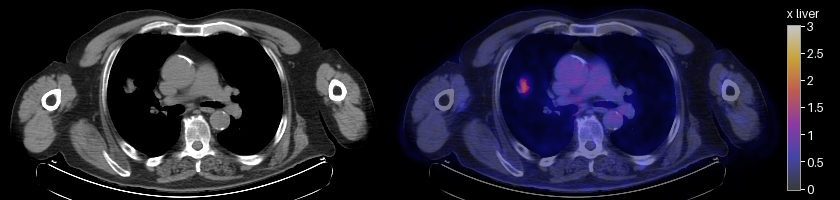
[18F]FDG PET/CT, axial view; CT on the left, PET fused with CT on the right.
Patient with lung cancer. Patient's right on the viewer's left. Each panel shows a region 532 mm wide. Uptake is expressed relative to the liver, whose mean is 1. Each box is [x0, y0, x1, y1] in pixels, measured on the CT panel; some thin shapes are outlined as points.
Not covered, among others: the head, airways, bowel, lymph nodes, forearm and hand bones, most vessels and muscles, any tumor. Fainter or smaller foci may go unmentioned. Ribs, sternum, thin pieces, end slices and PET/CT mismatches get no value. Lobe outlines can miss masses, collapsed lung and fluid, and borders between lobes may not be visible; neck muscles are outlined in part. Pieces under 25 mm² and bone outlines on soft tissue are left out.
Thoracic level.
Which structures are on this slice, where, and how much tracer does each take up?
[{"structure": "left lower lobe", "location": "[218, 114, 280, 155]", "uptake": "mean uptake 0.3 times the liver's"}, {"structure": "right lower lobe", "location": "[126, 116, 180, 156]", "uptake": "mean uptake 0.4 times the liver's"}, {"structure": "left upper lobe", "location": "[188, 34, 281, 117]", "uptake": "mean uptake 0.2 times the liver's"}, {"structure": "right upper lobe", "location": "[107, 34, 182, 138]", "uptake": "mean uptake 0.3 times the liver's"}, {"structure": "aorta", "location": "[162, 56, 194, 87] and [209, 111, 229, 129]", "uptake": "mean uptake 0.8 times the liver's"}, {"structure": "pulmonary artery", "location": "outline 203,65 208,65 214,70 217,83 231,101 239,107 239,112 227,111 219,102 205,94 185,97 198,70 and [166, 99, 172, 103]", "uptake": "mean uptake 0.8 times the liver's"}, {"structure": "left deep back muscles", "location": "[202, 157, 230, 173]", "uptake": "mean uptake 0.3 times the liver's"}, {"structure": "right deep back muscles", "location": "[161, 158, 193, 174]", "uptake": "mean uptake 0.3 times the liver's"}, {"structure": "left humerus", "location": "[329, 79, 345, 100]", "uptake": "mean uptake 0.2 times the liver's"}, {"structure": "right humerus", "location": "[42, 89, 60, 109]", "uptake": "mean uptake 0.2 times the liver's"}, {"structure": "right scapula", "location": "outline 104,152 119,167 127,171 129,173 128,175 114,175 113,169 107,161"}, {"structure": "sternum", "location": "[177, 24, 204, 35]"}, {"structure": "vertebrae (parts of two levels)", "location": "[176, 117, 218, 159] and [196, 161, 199, 170]", "uptake": "mean uptake 0.6 times the liver's"}, {"structure": "right ribs", "location": "outline 115,50 117,51 109,70 103,105 102,88 104,71 110,55 and [122, 143, 138, 159] and [147, 156, 161, 165]"}, {"structure": "left ribs", "location": "[265, 49, 283, 78] and [275, 119, 286, 143] and [238, 155, 261, 164]"}]
Focal uptake in the chest, right of the midline, at [128, 81, 133, 92]: peak uptake 1.8 times the liver's mean.